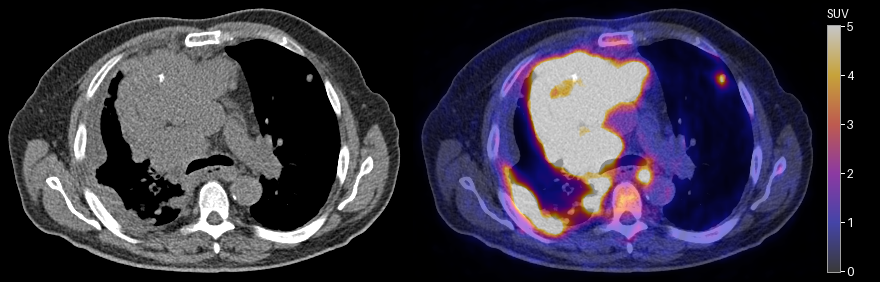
PET/CT with FDG, transverse slice; left: CT; right: fused PET/CT.
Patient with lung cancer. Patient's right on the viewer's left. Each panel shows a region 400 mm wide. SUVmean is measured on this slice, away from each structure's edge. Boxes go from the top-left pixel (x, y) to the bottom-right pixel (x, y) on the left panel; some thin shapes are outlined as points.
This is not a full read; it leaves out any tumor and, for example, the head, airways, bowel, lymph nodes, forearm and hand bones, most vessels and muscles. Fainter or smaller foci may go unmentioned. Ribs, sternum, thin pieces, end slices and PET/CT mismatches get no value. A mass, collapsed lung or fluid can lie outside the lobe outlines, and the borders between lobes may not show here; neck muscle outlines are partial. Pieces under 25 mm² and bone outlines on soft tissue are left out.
The slice passes through the chest.
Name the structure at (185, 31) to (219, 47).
Sternum.
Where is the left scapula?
Outline (369, 157) (372, 160) (371, 169) (360, 177) (354, 197) (339, 208) (339, 205) (352, 193) (361, 165).
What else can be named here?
Right scapula: outline (50, 177) (58, 179) (73, 208) (87, 219) (95, 220) (99, 224) (98, 228) (70, 210) (61, 192) (47, 183) (47, 179)
Left ribs: (276, 36) to (304, 55) and (326, 82) to (339, 115) and (337, 147) to (347, 183) and outline (318, 219) (322, 219) (322, 223) (317, 229) (299, 241) (272, 240) (258, 235) (255, 230) (258, 227) (274, 233) (297, 232)
Left lower lobe: (251, 175) to (330, 229); SUVmean 0.5
Vertebrae (parts of two levels): (181, 182) to (233, 237) and (214, 242) to (219, 252); SUVmean 2.9
Left deep back muscles: (221, 232) to (264, 254); SUVmean 0.8
Right ribs: (86, 58) to (117, 98) and (75, 127) to (85, 158) and outline (86, 192) (97, 199) (124, 236) (136, 241) (126, 240) (111, 231) (95, 214)
Pulmonary artery: (226, 118) to (279, 175); SUVmean 1.1
Left upper lobe: (226, 39) to (339, 184); SUVmean 0.4
Aorta: (191, 102) to (224, 134) and (231, 176) to (262, 204); SUVmean 1.5
Right deep back muscles: (169, 233) to (211, 254); SUVmean 0.9
An area of increased uptake lies in the chest, right of the midline, covering (89, 49) to (236, 237); peak above SUV 5, the top of the scale. A focus of increased uptake lies in the chest, left of the midline, next to the spine and the aorta, at (220, 157) to (240, 195); peak above SUV 5, the top of the scale. Focal uptake in the left lung field, in or next to the left upper lobe, at (303, 73) to (313, 85): peak SUV 4.8 in this picture.